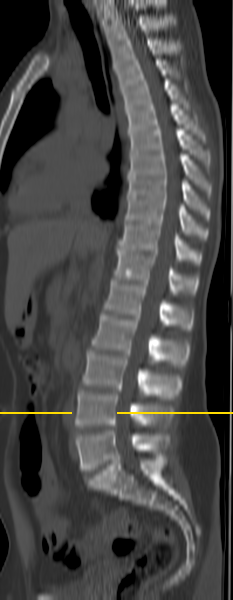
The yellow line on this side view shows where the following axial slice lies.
The line runs through the body of L4.
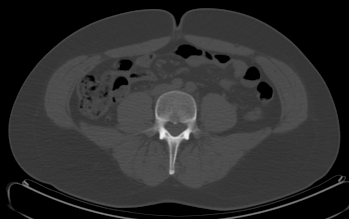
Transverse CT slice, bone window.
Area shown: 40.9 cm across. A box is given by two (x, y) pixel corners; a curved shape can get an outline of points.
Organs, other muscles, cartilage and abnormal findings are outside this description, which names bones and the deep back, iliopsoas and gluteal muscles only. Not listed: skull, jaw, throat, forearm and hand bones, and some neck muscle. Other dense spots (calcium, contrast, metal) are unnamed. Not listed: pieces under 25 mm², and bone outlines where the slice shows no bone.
Labeled structures:
L4 vertebra: (144, 91)-(199, 174)
Left deep back muscles: (179, 140)-(237, 185)
Right deep back muscles: (115, 139)-(167, 183)
Left psoas: (201, 95)-(233, 130)
Right psoas: (118, 93)-(152, 129)